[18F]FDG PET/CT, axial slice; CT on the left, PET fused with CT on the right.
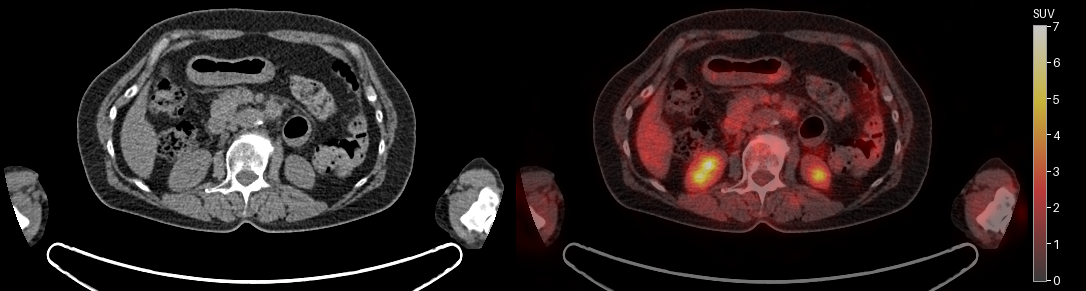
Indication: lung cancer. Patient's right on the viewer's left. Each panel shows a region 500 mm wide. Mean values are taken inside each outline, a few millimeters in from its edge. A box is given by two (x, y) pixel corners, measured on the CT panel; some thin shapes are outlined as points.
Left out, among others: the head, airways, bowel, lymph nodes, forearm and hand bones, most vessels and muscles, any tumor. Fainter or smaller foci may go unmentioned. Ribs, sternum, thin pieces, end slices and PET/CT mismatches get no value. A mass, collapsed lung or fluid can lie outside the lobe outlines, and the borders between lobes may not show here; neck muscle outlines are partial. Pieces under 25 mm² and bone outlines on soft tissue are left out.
Abdomen.
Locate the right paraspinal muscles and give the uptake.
At (169, 193)-(240, 219); mean SUV 1.1.
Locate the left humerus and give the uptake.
At (461, 188)-(498, 231); mean SUV 0.7.
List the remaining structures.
Right kidney: (169, 149)-(211, 191); mean SUV 4.1
Right humerus: (15, 209)-(28, 228)
Pancreas: (212, 90)-(247, 112); mean SUV 1.5
Left paraspinal muscles: (251, 192)-(319, 220); mean SUV 0.9
Left psoas muscle: (271, 146)-(280, 177)
Stomach with its contents: (188, 55)-(274, 85); mean SUV 1.0
Right psoas muscle: (214, 152)-(222, 177)
Left ribs: (369, 95)-(374, 100) and (375, 110)-(380, 120) and (380, 140)-(384, 152) and (357, 178)-(367, 185)
Vertebra: (206, 135)-(271, 202); mean SUV 1.7
Right ribs: (126, 86)-(136, 95) and (111, 106)-(116, 117) and (107, 140)-(113, 154) and (135, 181)-(148, 189)
Left kidney: (284, 155)-(314, 188); mean SUV 3.0
Aorta: (237, 109)-(262, 126); mean SUV 1.3
Liver: (120, 86)-(156, 177); mean SUV 2.0
Increased uptake in or close to the left kidney lies at (298, 171)-(308, 179); SUV up to 5.1 here. On PET there is increased uptake at (177, 158)-(199, 183), in or next to the right kidney (peak above the display maximum of SUV 7).